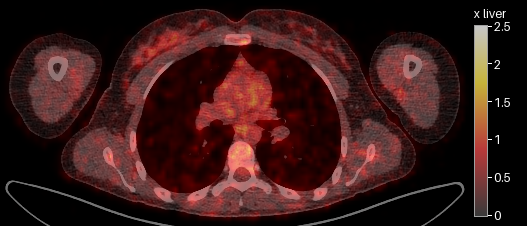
PET/CT with FDG, axial view; fused image.
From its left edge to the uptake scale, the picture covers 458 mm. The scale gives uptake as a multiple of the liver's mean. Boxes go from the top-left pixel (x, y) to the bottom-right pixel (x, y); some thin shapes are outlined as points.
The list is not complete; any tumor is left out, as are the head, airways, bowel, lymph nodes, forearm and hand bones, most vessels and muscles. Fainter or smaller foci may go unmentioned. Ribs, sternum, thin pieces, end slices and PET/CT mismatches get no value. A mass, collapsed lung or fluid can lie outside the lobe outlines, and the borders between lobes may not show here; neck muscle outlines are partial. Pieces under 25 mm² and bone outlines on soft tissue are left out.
Thoracic level.
Left lower lobe, (257, 132) to (340, 189), mean uptake 0.3 times the liver's. The right lower lobe is at (140, 126) to (233, 191), mean uptake 0.3 times the liver's. Left upper lobe, (241, 46) to (340, 140), mean uptake 0.3 times the liver's. The right upper lobe is at (137, 46) to (239, 153), mean uptake 0.2 times the liver's. Aorta, (224, 74) to (248, 93) and (243, 124) to (262, 143), mean uptake 0.8 times the liver's. The pulmonary artery is at outline (256, 72) (269, 78) (270, 97) (264, 103) (251, 104) (229, 118) (216, 118) (206, 123) (200, 120) (205, 110) (238, 98) and (277, 127) to (289, 138), mean uptake 0.9 times the liver's. Left deep back muscles, (247, 189) to (278, 206), mean uptake 0.3 times the liver's. Right deep back muscles, (208, 189) to (238, 206), mean uptake 0.4 times the liver's. The left humerus is at (403, 54) to (421, 78), mean uptake 0.3 times the liver's. The right humerus is at (48, 56) to (67, 80), mean uptake 0.2 times the liver's. Left scapula: (346, 144) to (374, 184). Right scapula: (103, 147) to (134, 190). Sternum: (225, 34) to (249, 44). Vertebra, outline (239, 141) (246, 142) (252, 149) (253, 175) (269, 184) (270, 191) (255, 185) (240, 191) (230, 185) (214, 195) (214, 187) (230, 177) (228, 150), mean uptake 1.0 times the liver's. Right ribs at (143, 61) to (172, 97) and (130, 132) to (135, 149) and (136, 161) to (144, 178) and (154, 187) to (170, 201) and (188, 187) to (212, 200). Left ribs at (313, 65) to (335, 100) and (342, 136) to (346, 155) and (333, 167) to (341, 183) and (277, 186) to (300, 198) and (314, 189) to (326, 200).